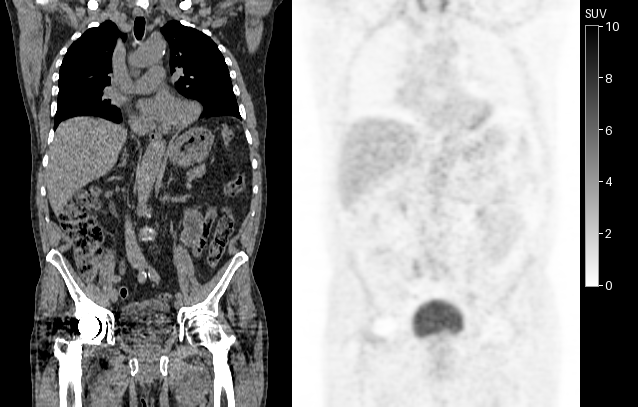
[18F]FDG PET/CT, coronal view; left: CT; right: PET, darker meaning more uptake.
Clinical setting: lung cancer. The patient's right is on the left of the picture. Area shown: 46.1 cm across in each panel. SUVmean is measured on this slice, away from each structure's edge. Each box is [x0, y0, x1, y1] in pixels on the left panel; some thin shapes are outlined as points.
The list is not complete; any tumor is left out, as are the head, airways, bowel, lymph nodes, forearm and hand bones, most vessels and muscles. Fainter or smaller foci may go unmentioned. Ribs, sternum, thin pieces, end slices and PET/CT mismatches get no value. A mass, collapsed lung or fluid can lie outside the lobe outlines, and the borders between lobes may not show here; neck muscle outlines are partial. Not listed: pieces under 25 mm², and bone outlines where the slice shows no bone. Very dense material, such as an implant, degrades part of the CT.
The plane lies in the middle of the trunk.
The left adrenal gland is at [167, 173, 172, 185]. Right adrenal gland: [119, 148, 127, 166]. Urinary bladder [124, 311, 170, 342]: peak SUV 7.0 in this picture. Liver, [46, 118, 126, 215], SUVmean 2.2. Left lower lobe at [231, 114, 240, 119]. Right lower lobe: outline 77,109 98,109 109,113 119,111 120,119 114,121 107,117 105,113 104,115 99,115 98,113 81,112 80,115 63,119 54,128 56,111 76,111. Right middle lobe, [57, 92, 118, 112], SUVmean 0.5. Left upper lobe, [160, 21, 238, 117], SUVmean 0.5. Right upper lobe [58, 21, 125, 100]: SUVmean 0.4. Pancreas, [187, 165, 205, 177], SUVmean 1.3. Stomach [168, 128, 213, 166]: SUVmean 1.7. Myocardium, outline 179,98 196,101 200,107 200,113 191,125 181,130 176,130 171,126 177,126 184,122 192,112 192,109 187,104 178,102, SUVmean 2.3. Left atrium, [136, 92, 175, 123], SUVmean 1.7. The right atrium is at [129, 114, 146, 128], SUVmean 1.8. Left ventricle, [171, 101, 191, 125], SUVmean 1.6. Aorta [138, 139, 164, 209] and [129, 39, 165, 67]: SUVmean 1.8. Left common iliac artery at [148, 266, 159, 280]. The left iliac artery is at [176, 293, 181, 297]. Right iliac artery, [137, 270, 145, 282] and [112, 274, 120, 282], SUVmean 1.7. Left iliac vein at [173, 298, 181, 307]. Left common iliac vein: [142, 263, 145, 267]. The right iliac vein is at [110, 289, 116, 301]. Right common iliac vein at [133, 263, 139, 267]. The inferior vena cava is at [124, 219, 142, 260] and [131, 124, 152, 136], SUVmean 1.5. Portal and splenic vein: [187, 176, 191, 181]. The pulmonary artery is at [128, 66, 163, 93], SUVmean 1.4. The left gluteus medius is at [237, 268, 252, 316], SUVmean 0.8. The right gluteus medius is at [39, 272, 55, 316], SUVmean 0.8. The left gluteus minimus is at [223, 274, 239, 322], SUVmean 0.8. The right gluteus minimus is at [52, 266, 70, 310], SUVmean 0.8. Left iliopsoas, [176, 246, 229, 305], SUVmean 0.8. Right iliopsoas, [68, 251, 112, 307], SUVmean 0.8. Left ilium and acetabulum outline 239,251 245,253 247,260 240,263 231,274 224,292 220,294 217,300 216,316 201,314 191,322 185,323 182,338 179,340 179,309 184,306 189,308 194,304 203,302 218,284 218,281 223,278 232,257: SUVmean 1.1. The left inferior pubic (ischiopubic) ramus is at [159, 356, 167, 374], SUVmean 1.1. Right hip bone, outline 51,249 56,249 60,253 69,275 81,292 96,306 108,309 111,313 114,319 112,323 114,342 112,344 108,342 106,335 102,337 102,326 99,320 88,318 81,322 75,316 76,306 68,290 68,285 58,268 46,258, SUVmean 1.0. The right inferior pubic (ischiopubic) ramus is at [129, 358, 137, 374], SUVmean 1.1. Left clavicle [179, 0, 190, 10]: SUVmean 0.8. The right clavicle is at [88, 0, 97, 10], SUVmean 0.6. The left femur is at [186, 315, 234, 406], SUVmean 0.6. Right femur [54, 313, 98, 406]: SUVmean 0.8. The right humerus is at [37, 0, 48, 5]. Vertebra: [137, 0, 146, 5]. Right ribs: [88, 23, 97, 27] and [71, 34, 80, 38] and [60, 49, 66, 53] and [56, 60, 61, 67] and [52, 73, 58, 82] and [51, 86, 57, 95] and [51, 103, 55, 115] and [48, 129, 52, 143] and [43, 154, 47, 166] and [41, 186, 44, 194]. Left ribs: [180, 21, 193, 27] and [203, 30, 210, 35] and [218, 45, 224, 52] and [225, 58, 230, 65] and [230, 71, 235, 78] and [232, 86, 238, 95] and [239, 105, 244, 119] and [246, 129, 250, 142] and [253, 159, 255, 168] and [253, 186, 256, 192].
Increased uptake in or close to the urinary bladder lies at [121, 300, 169, 337]; peak SUV 7.0 in this picture.
Focal uptake in the lower neck, left of the midline, at [147, 0, 156, 12]: peak SUV 4.8 in this picture. Focal uptake in the lower neck, right of the midline, at [125, 0, 133, 10]: peak SUV 3.9 in this picture.